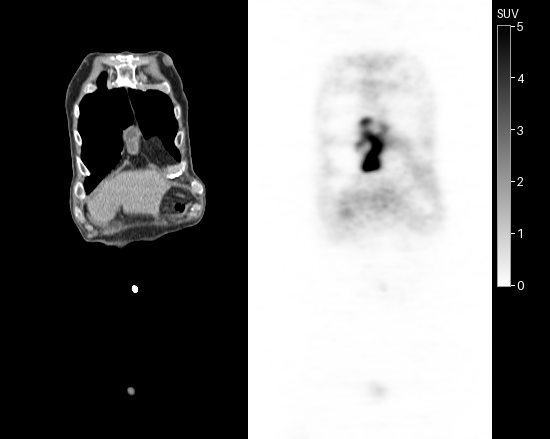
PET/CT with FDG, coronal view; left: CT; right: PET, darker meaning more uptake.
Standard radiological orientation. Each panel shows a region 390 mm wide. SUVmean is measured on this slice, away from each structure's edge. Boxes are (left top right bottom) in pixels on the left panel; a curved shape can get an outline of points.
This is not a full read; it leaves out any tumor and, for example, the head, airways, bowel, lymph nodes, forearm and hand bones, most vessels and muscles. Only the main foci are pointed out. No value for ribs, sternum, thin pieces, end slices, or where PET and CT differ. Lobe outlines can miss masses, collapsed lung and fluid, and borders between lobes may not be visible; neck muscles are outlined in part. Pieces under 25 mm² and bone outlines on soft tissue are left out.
The plane lies in the front part of the trunk.
Liver (86 167 167 222): mean SUV 1.2. The lower lobe of the right lung is at (84 184 90 190). Middle lobe of the right lung (77 114 132 187): mean SUV 0.2. Upper lobe of the left lung (129 90 179 160): mean SUV 0.3. Upper lobe of the right lung, (77 73 131 125), mean SUV 0.2. The sternum is at (114 54 137 87). Right ribs at (74 105 78 115) and (74 131 81 143) and (77 158 88 173) and (74 182 81 192). The left ribs are at (174 107 179 117) and (176 133 182 142).
An area of increased uptake lies in the chest, near the midline, next to the middle lobe of the right lung and the liver, covering (109 118 137 170); peak above the display maximum of SUV 5.